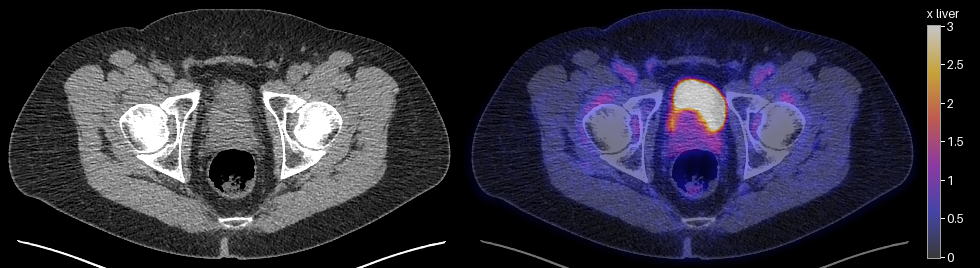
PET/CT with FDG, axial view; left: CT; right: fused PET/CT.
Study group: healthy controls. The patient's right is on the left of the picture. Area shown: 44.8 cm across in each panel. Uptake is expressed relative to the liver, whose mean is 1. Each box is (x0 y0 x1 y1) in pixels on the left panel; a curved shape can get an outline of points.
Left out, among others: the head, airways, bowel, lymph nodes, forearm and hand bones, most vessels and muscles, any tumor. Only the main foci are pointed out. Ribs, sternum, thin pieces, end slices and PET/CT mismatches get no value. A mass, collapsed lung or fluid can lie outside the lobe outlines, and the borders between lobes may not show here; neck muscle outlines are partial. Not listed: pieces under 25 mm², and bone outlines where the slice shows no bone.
Pelvic level.
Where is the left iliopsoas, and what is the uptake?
At (299 63 340 96); mean uptake 0.4 times the liver's.
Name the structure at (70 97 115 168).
Right gluteus medius, mean uptake 0.4 times the liver's.
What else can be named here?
Right iliopsoas: (123 65 156 93); mean uptake 0.3 times the liver's
Right hip bone around the acetabulum: outline 193,91 198,91 198,101 187,117 181,139 182,182 137,156 142,153 139,151 161,145 168,131 171,135 173,119 160,112 157,106 168,97; mean uptake 0.5 times the liver's
Right gluteus minimus: outline 103,119 107,119 113,135 133,157 133,161 120,158 114,153 103,133
Left femoral vein: (287 65 301 84)
Right femoral artery: (150 62 159 72)
Urinary bladder: (213 80 252 120); peak above 3 times the liver's mean, the top of the scale
Right femur: (119 103 169 152); mean uptake 0.2 times the liver's
Left femoral artery: (302 62 310 73)
Left gluteus medius: (341 102 387 168); mean uptake 0.3 times the liver's
Left gluteus minimus: outline 354,93 360,94 355,133 344,155 331,161 331,151 347,128; mean uptake 0.4 times the liver's
Right gluteus maximus: outline 87,156 120,176 163,186 190,200 209,217 209,227 201,232 182,229 103,195 91,184 85,172; mean uptake 0.3 times the liver's
Left hip bone around the acetabulum: (264 91 324 178); mean uptake 0.4 times the liver's
Coccyx or lowest sacrum: (220 217 250 227)
Left gluteus maximus: outline 377,153 381,153 380,173 366,189 281,229 260,227 257,222 260,216 280,197 314,180 335,176; mean uptake 0.3 times the liver's
Right femoral vein: (160 66 173 81)
Left femur: (294 101 342 149); mean uptake 0.2 times the liver's
On PET there is increased uptake at (208 117 210 128) and (210 79 262 132), in or next to the urinary bladder (brightest of these: peak above 3 times the liver's mean, the top of the scale). The bladder's area of uptake on PET is larger than its outline on the CT.